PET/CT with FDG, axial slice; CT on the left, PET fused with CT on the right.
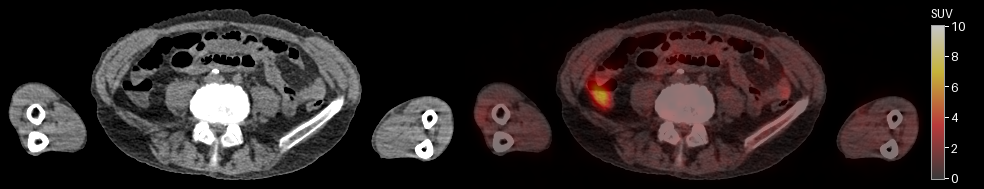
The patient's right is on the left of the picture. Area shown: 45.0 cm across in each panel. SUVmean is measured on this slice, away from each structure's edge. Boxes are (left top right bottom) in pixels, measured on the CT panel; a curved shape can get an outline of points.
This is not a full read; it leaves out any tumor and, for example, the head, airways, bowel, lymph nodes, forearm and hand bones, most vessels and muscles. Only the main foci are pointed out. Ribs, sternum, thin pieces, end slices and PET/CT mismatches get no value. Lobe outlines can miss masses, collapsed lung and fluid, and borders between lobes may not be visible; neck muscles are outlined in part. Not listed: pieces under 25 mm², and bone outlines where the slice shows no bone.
Lower abdomen, at the iliac crests.
| Structure | Location | Uptake |
|---|---|---|
| left common iliac artery | (233 75 241 82) | - |
| right common iliac artery | (210 69 218 75) | - |
| left common iliac vein | (216 76 223 82) | - |
| right common iliac vein | (200 76 212 90) | - |
| left paraspinal muscles | (222 143 274 172) | mean SUV 0.8 |
| right paraspinal muscles | (151 133 209 168) | mean SUV 0.7 |
| left psoas muscle | (253 87 278 117) | mean SUV 1.0 |
| right psoas muscle | (165 81 192 112) | mean SUV 0.9 |
| left iliac bone | outline 342,95 343,103 337,112 281,152 279,140 282,136 307,123 | mean SUV 1.3 |
| vertebrae (parts of two levels) | (190 84 249 120) and (199 115 210 120) and (193 121 207 140) and (227 124 243 143) and (199 130 212 143) and (222 132 237 146) and (211 153 215 162) | mean SUV 0.7 |
There is increased uptake outside the named organs at (127 83 143 105) (SUV up to 6.9 here).